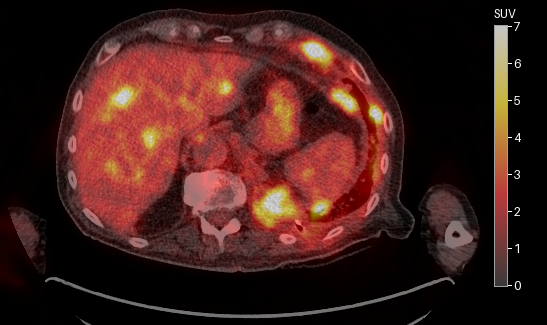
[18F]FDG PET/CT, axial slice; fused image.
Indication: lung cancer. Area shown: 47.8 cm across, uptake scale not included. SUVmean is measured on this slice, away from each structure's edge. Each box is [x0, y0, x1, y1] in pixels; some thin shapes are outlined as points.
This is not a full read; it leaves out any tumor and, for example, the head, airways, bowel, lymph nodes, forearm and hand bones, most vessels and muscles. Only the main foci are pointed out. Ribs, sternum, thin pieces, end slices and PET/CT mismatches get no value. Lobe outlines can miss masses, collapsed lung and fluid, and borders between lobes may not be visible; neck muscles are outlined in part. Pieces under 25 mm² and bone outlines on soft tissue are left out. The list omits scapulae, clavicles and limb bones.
Abdominal level.
Liver, [75, 43, 262, 233], SUVmean 2.4 away from the foci. Spleen [284, 132, 355, 201]: SUVmean 2.4. The stomach is at [246, 82, 302, 153], SUVmean 2.9; within 1 cm of its outline or inside it: peak SUV 4.7 in this picture. Aorta [193, 134, 228, 167]: SUVmean 1.8. Left deep back muscles [229, 231, 274, 254]: SUVmean 0.8. Right deep back muscles [162, 229, 215, 256]: SUVmean 0.6. Vertebrae (parts of two levels): [184, 171, 217, 228] and [239, 189, 245, 202] and [229, 219, 238, 224] and [204, 225, 238, 244]. The right ribs are at [96, 39, 117, 64] and [73, 91, 81, 110] and [69, 135, 75, 150] and [69, 171, 75, 187] and [82, 208, 101, 225] and [129, 237, 146, 247]. Left ribs: [350, 62, 369, 82] and [384, 112, 391, 131] and [381, 154, 386, 171] and [366, 194, 379, 214] and [324, 226, 342, 239] and [280, 234, 295, 243].
There is a focus of increased uptake in the liver (peak above SUV 7, the top of the scale), at [108, 86, 136, 109]. Focal uptake in the liver, at [219, 81, 231, 93]: peak SUV 6.5 in this picture. There is a focus of increased uptake in the liver (peak SUV 6.4 in this picture), at [142, 129, 159, 148].
There is increased uptake outside the named organs at [254, 187, 294, 225], [302, 41, 331, 65] and [332, 89, 356, 111] (highest among them: peak above SUV 7, the top of the scale). Uptake is also increased at [311, 201, 329, 218] and [368, 105, 382, 123] (highest among them: peak above SUV 7, the top of the scale).